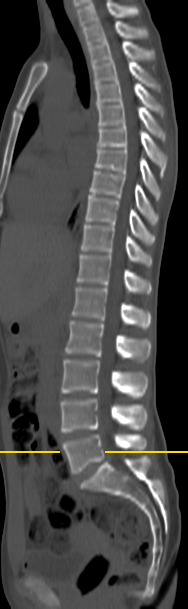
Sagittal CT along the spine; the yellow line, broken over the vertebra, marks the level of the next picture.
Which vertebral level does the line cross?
The slice is at L5.
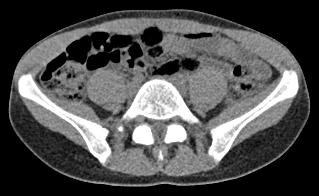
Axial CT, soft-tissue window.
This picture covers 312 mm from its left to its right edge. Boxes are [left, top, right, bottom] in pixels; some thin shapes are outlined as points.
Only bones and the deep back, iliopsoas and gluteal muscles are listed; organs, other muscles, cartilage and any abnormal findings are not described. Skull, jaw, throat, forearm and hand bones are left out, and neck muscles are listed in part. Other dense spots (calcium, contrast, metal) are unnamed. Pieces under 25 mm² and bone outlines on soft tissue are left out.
L5 vertebra at [124, 81, 197, 121] and [136, 128, 152, 143] and [166, 127, 181, 141]. The left ilium is at outline 290,68 297,75 295,94 279,100 244,124 232,139 228,151 216,163 209,154 213,128 245,115 260,104 278,86 284,70. The right ilium is at outline 25,73 29,73 38,89 65,112 94,122 105,130 105,141 111,152 105,163 90,152 86,139 69,121 19,92 19,76. Sacrum at [118, 125, 123, 131]. Left deep back muscles: [167, 144, 208, 174]. Right deep back muscles: [112, 141, 155, 174]. Left gluteus medius at outline 284,99 289,102 288,111 277,123 243,141 236,141 249,122. The right gluteus medius is at outline 27,101 68,122 77,130 83,144 75,143 36,120 25,106. The left psoas is at [186, 68, 225, 109]. Left iliacus: outline 270,84 274,86 269,94 242,114 228,120 216,118 224,108. Right psoas: [86, 70, 128, 107]. The right iliacus is at outline 47,92 59,98 83,102 92,108 95,117 84,117 59,106.